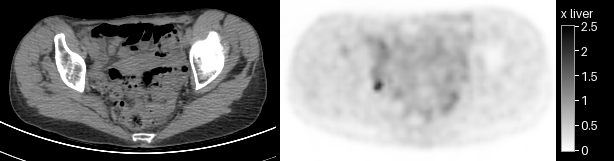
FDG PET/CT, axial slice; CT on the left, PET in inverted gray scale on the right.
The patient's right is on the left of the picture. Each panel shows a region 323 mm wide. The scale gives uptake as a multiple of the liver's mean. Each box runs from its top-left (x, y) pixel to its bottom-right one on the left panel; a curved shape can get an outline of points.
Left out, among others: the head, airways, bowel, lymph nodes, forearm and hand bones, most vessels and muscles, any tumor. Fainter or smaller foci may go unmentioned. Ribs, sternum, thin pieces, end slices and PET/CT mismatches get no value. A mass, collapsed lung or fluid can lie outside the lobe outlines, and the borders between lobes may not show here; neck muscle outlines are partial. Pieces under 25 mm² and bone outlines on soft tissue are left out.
The slice passes through the pelvis.
The left external iliac or femoral artery is at (185, 28) to (190, 36). Right external iliac or femoral artery: (85, 39) to (89, 45). Left external iliac or femoral vein: (183, 36) to (189, 46). Right external iliac or femoral vein: (89, 46) to (95, 57). Left gluteus maximus outline (246, 76) (249, 78) (247, 86) (225, 111) (185, 131) (169, 131) (171, 124) (194, 102): mean uptake 0.3 times the liver's. Right gluteus maximus outline (21, 84) (52, 96) (66, 98) (89, 109) (122, 130) (124, 136) (115, 136) (85, 124) (42, 113) (25, 99): mean uptake 0.3 times the liver's. Left gluteus medius (232, 24) to (255, 78): mean uptake 0.3 times the liver's. Right gluteus medius (16, 33) to (47, 90): mean uptake 0.4 times the liver's. Left gluteus minimus, (220, 26) to (238, 77), mean uptake 0.3 times the liver's. Right gluteus minimus (39, 31) to (62, 84): mean uptake 0.4 times the liver's. The left iliopsoas is at (190, 13) to (218, 40), mean uptake 0.3 times the liver's. The right iliopsoas is at (53, 22) to (85, 56), mean uptake 0.4 times the liver's. Left ilium and acetabulum (190, 31) to (223, 89): mean uptake 0.3 times the liver's. The right ilium and acetabulum are at (54, 34) to (84, 91), mean uptake 0.5 times the liver's. Coccyx or lowest sacrum at (132, 133) to (154, 141).